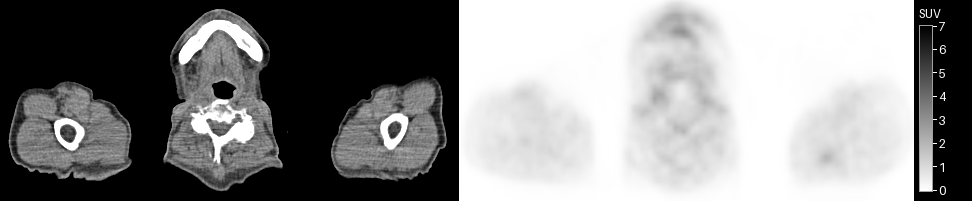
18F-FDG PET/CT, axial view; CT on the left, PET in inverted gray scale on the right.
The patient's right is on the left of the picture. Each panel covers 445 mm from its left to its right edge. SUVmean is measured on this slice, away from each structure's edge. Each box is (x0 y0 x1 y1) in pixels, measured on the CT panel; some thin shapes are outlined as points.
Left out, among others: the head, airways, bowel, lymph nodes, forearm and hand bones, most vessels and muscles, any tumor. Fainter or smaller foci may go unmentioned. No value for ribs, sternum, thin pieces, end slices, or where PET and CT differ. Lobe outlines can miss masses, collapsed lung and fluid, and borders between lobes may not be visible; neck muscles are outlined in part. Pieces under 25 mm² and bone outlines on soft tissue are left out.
Level of the middle cervical spine.
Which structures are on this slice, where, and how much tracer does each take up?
Anatomy and uptake:
- Left deep back muscles (part): (227 148 245 164)
- Left humerus: (381 113 407 149); SUVmean 0.8
- Right humerus: (54 118 83 150); SUVmean 0.9
- Cervical vertebrae (parts of two levels): (192 101 245 126) and outline 200,117 218,137 225,136 238,122 242,124 249,120 252,135 243,141 233,136 219,148 219,161 213,160 215,144 212,136 193,129; SUVmean 1.1
Focal uptake at the level of the middle of the neck, over 4 cm in front of the spine, near the midline, at (214 27 228 35): peak SUV 3.0 in this picture.